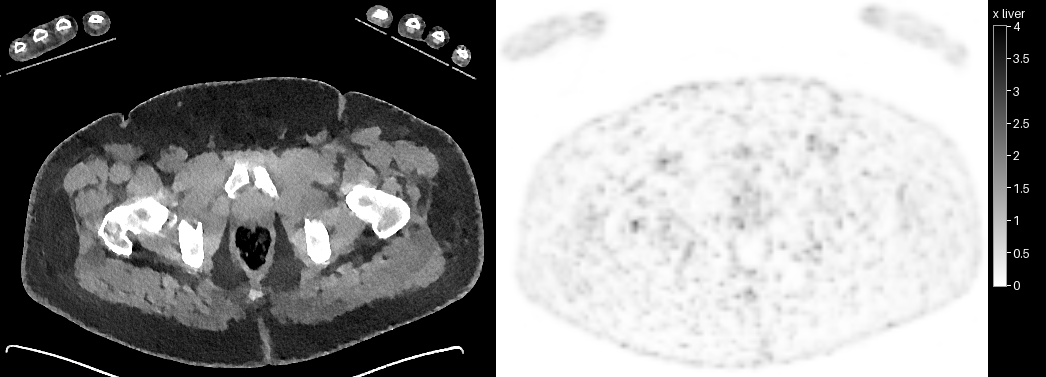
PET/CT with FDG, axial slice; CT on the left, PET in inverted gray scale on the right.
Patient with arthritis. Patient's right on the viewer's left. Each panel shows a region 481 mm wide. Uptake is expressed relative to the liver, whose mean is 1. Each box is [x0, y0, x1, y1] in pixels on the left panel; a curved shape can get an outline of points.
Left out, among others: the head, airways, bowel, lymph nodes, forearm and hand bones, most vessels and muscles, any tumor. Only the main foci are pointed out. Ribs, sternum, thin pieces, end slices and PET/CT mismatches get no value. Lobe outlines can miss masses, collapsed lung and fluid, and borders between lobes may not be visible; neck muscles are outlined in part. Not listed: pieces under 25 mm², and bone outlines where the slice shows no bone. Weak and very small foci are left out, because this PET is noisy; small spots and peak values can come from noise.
Pelvic level.
Outlined structures:
- Left gluteus maximus: [275, 229, 439, 322]; mean uptake 0.2 times the liver's
- Right gluteus maximus: [80, 249, 236, 328]; mean uptake 0.2 times the liver's
- Left iliopsoas: [345, 156, 373, 182]; mean uptake 0.2 times the liver's
- Right iliopsoas: [127, 166, 159, 192]; mean uptake 0.3 times the liver's
- Left ischium: [305, 220, 330, 264]; mean uptake 0.5 times the liver's
- Left pubic bone: [255, 166, 277, 199]; mean uptake 0.3 times the liver's
- Right ischium: [179, 223, 203, 268]; mean uptake 0.5 times the liver's
- Right pubic bone: [225, 163, 248, 198]; mean uptake 0.4 times the liver's
- Coccyx or lowest sacrum: [250, 291, 261, 299]
- Left femur: [347, 183, 409, 237]; mean uptake 0.2 times the liver's
- Right femur: [98, 199, 165, 254]; mean uptake 0.3 times the liver's